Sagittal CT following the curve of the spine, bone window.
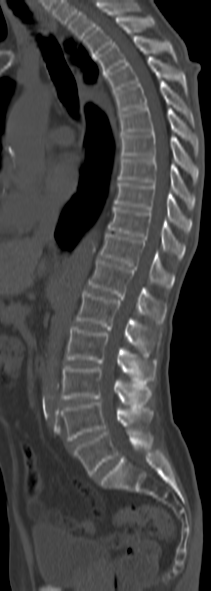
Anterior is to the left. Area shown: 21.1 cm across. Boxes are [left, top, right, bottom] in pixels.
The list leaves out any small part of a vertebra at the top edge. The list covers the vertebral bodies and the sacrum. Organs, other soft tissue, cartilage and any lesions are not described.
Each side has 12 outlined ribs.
Numbering runs down from C1 and counts 12 vertebrae as thoracic, with or without ribs. That leaves six lumbar vertebrae above the sacrum. Other ways of numbering can give other names.
Vertebral levels from the top down:
- T1: [55, 3, 73, 21]
- T2: [70, 15, 91, 36]
- T3: [85, 31, 109, 52]
- T4: [99, 47, 122, 70]
- T5: [107, 66, 136, 89]
- T6: [116, 87, 146, 110]
- T7: [120, 111, 151, 131]
- T8: [122, 135, 154, 155]
- T9: [120, 159, 155, 182]
- T10: [117, 186, 152, 207]
- T11: [109, 210, 149, 236]
- T12: [103, 234, 142, 265]
- L1: [91, 261, 132, 293]
- L2: [78, 294, 118, 327]
- L3: [66, 329, 105, 359]
- L4: [62, 367, 100, 398]
- L5: [62, 402, 103, 437]
- L6: [76, 434, 115, 472]
- Sacrum and coccyx: [101, 453, 189, 581]